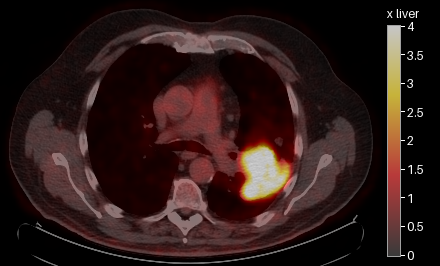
FDG PET/CT, axial slice; PET fused with CT.
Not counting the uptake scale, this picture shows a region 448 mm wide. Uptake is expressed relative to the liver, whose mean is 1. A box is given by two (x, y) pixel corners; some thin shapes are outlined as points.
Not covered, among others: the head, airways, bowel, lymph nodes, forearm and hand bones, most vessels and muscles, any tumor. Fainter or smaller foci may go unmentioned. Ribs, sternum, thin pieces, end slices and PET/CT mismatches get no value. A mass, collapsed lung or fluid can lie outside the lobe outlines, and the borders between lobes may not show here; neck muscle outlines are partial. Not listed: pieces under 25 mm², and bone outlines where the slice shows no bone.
The slice passes through the chest.
Structures:
- Lower lobe of the left lung: (208, 179)-(256, 219) and (259, 206)-(266, 213); about 0.3 x liver
- Lower lobe of the right lung: outline (172, 153) (176, 157) (176, 168) (165, 201) (159, 207) (146, 212) (132, 211) (118, 205) (107, 195) (106, 193) (114, 194) (117, 198) (123, 198) (137, 193) (167, 164)
- Upper lobe of the left lung: (221, 53)-(292, 145); about 0.2 x liver
- Upper lobe of the right lung: (88, 45)-(189, 197) and (146, 128)-(156, 141); about 0.2 x liver
- Aorta: (163, 87)-(192, 117) and (189, 157)-(213, 183); about 0.7 x liver
- Pulmonary artery: (179, 90)-(232, 168); about 0.7 x liver
- Left paraspinal muscles: (190, 224)-(222, 241); about 0.4 x liver
- Right paraspinal muscles: (148, 222)-(180, 239); about 0.3 x liver
- Left scapula: outline (325, 154) (330, 155) (331, 160) (318, 171) (313, 183) (292, 203) (285, 213) (292, 199) (301, 194) (312, 182) (318, 163)
- Right scapula: outline (55, 153) (60, 153) (66, 159) (72, 182) (86, 201) (100, 214) (100, 217) (75, 190) (66, 168) (54, 161) (52, 156)
- Sternum: (176, 33)-(213, 53)
- Vertebrae (parts of two levels): (172, 180)-(202, 210) and (170, 212)-(179, 219) and (190, 214)-(200, 219) and outline (169, 215) (181, 221) (191, 221) (199, 218) (201, 218) (201, 220) (184, 234) (180, 228) (169, 219); about 0.6 x liver
- Right ribs: (87, 81)-(98, 108) and (80, 132)-(87, 155) and (86, 169)-(97, 189) and (142, 203)-(171, 222) and (105, 204)-(122, 217)
- Left ribs: (253, 51)-(260, 58) and (287, 85)-(297, 115) and (295, 135)-(301, 157) and (284, 176)-(296, 196) and (202, 209)-(222, 224) and (253, 212)-(273, 226)
An area of increased uptake lies in the chest, left of the midline, next to a left rib, covering (239, 140)-(290, 201); peak above the display maximum of 4 x liver.